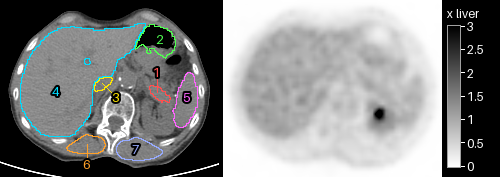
PET/CT with FDG, axial slice; CT on the left, PET in inverted gray scale on the right.
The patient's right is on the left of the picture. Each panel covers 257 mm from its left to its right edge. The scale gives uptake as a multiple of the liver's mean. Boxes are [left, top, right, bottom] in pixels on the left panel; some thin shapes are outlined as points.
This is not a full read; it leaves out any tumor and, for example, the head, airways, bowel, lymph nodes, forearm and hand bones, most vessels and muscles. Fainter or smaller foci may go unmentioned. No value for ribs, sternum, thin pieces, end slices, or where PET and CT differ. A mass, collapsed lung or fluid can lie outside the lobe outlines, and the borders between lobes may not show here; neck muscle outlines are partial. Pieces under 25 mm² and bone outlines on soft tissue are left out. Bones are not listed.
Abdomen.
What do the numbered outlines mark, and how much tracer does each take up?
1: pancreas
2: stomach with its contents, about 0.4 x liver
3: IVC
4: liver, here 1.0 times the whole liver's mean
5: spleen, about 0.8 x liver
6: right paraspinal muscles, about 0.4 x liver
7: left paraspinal muscles, about 0.4 x liver
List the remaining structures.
Left kidney: [143, 99, 174, 134]; about 1.7 x liver
Aorta: [118, 71, 136, 87]; about 0.8 x liver
On PET there is increased uptake at [151, 108, 161, 120], in or next to the left kidney (peak above the display maximum of 3 x liver).